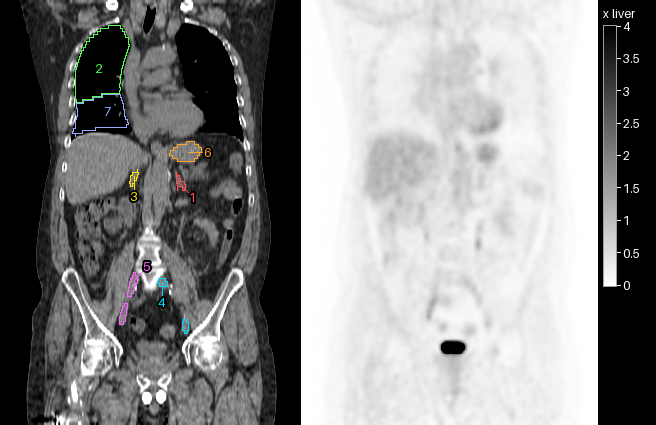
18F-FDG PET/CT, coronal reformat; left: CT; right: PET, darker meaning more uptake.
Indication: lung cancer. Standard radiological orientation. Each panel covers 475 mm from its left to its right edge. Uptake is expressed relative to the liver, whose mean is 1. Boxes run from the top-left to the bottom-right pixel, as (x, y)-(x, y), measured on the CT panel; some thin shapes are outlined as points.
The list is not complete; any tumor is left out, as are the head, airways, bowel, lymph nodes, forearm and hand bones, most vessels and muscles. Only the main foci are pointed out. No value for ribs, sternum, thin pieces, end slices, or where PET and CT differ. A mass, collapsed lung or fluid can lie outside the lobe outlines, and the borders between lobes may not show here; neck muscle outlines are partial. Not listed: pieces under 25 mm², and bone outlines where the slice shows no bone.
The plane lies in the middle of the trunk.
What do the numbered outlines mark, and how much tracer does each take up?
1: left adrenal gland
2: right upper lobe, mean uptake 0.3 times the liver's
3: right adrenal gland
4: left iliac or femoral vein
5: right iliac vein
6: stomach, mean uptake 1.2 times the liver's
7: right middle lobe, mean uptake 0.3 times the liver's
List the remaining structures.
Urinary bladder: (137, 341)-(165, 355); peak above 4 times the liver's mean, the top of the scale
Liver: (65, 134)-(135, 205) and (143, 153)-(147, 165); here 1.1 times the whole liver's mean
Left lower lobe: outline (203, 128) (241, 128) (242, 140) (240, 136) (236, 136) (235, 133) (229, 133) (228, 130) (203, 130)
Right lower lobe: (96, 125)-(129, 133)
Left upper lobe: (176, 25)-(240, 127); mean uptake 0.3 times the liver's
Pancreas: (186, 162)-(207, 180); mean uptake 0.4 times the liver's
Left thyroid lobe: (156, 0)-(165, 27)
Right thyroid lobe: (135, 0)-(145, 21); mean uptake 0.6 times the liver's
Myocardium: (170, 94)-(203, 136); mean uptake 0.9 times the liver's
Left atrium: (145, 97)-(174, 130); mean uptake 0.8 times the liver's
Right atrium: (129, 106)-(150, 130); mean uptake 0.7 times the liver's
Left ventricle: (170, 100)-(194, 130); mean uptake 0.9 times the liver's
Aorta: (151, 159)-(169, 218) and (142, 47)-(175, 68) and (143, 94)-(147, 96); mean uptake 0.8 times the liver's
Left iliac artery: (169, 284)-(179, 302) and (183, 312)-(188, 321)
Right iliac artery: (126, 297)-(128, 302)
Inferior vena cava: (129, 147)-(142, 171) and (135, 128)-(153, 143)
Portal and splenic vein: (181, 169)-(188, 177)
Pulmonary artery: (142, 69)-(169, 86); mean uptake 0.8 times the liver's
Left gluteus medius: (236, 287)-(254, 346); mean uptake 0.3 times the liver's
Right gluteus medius: (47, 284)-(68, 352); mean uptake 0.4 times the liver's
Left gluteus minimus: (223, 300)-(238, 349); mean uptake 0.3 times the liver's
Right gluteus minimus: (69, 297)-(82, 352); mean uptake 0.4 times the liver's
Left iliopsoas: outline (170, 250) (177, 253) (190, 272) (198, 300) (211, 300) (212, 297) (215, 297) (225, 278) (221, 296) (218, 297) (213, 308) (207, 312) (201, 324) (198, 324) (197, 327) (192, 327) (189, 324) (186, 309) (177, 296) (170, 277) (168, 258) and (213, 359)-(229, 390); mean uptake 0.3 times the liver's
Right iliopsoas: outline (124, 247) (130, 247) (131, 250) (125, 296) (115, 316) (111, 330) (106, 330) (89, 303) (86, 302) (83, 296) (82, 284) (88, 296) (92, 300) (96, 300) (97, 303) (101, 303) (105, 299) (108, 290) (111, 269); mean uptake 0.4 times the liver's
Left ilium and acetabulum: outline (232, 269) (240, 269) (243, 280) (237, 290) (233, 291) (224, 306) (223, 315) (218, 325) (219, 340) (206, 340) (202, 346) (198, 347) (197, 352) (194, 349) (191, 350) (189, 353) (190, 361) (186, 361) (182, 347) (187, 337) (208, 318) (209, 312) (212, 311) (225, 290); mean uptake 0.3 times the liver's
Left pubic bone: (158, 372)-(170, 393)
Right ilium and acetabulum: outline (67, 269) (73, 269) (76, 272) (85, 302) (100, 324) (120, 344) (122, 352) (118, 365) (116, 365) (115, 356) (112, 352) (106, 352) (105, 349) (91, 349) (90, 346) (85, 346) (86, 325) (78, 303) (69, 293) (62, 280) (62, 275); mean uptake 0.5 times the liver's
Right pubic bone: (137, 375)-(149, 393)
Left clavicle: (181, 0)-(191, 11)
Right clavicle: (106, 0)-(117, 8)
Left femur: (195, 341)-(221, 368); mean uptake 0.1 times the liver's
Right femur: outline (91, 344) (101, 344) (102, 347) (109, 350) (111, 365) (108, 371) (101, 371) (99, 368) (93, 374) (87, 374) (86, 377) (82, 377) (81, 380) (77, 381) (78, 408) (74, 408) (71, 384) (72, 381) (77, 381) (80, 377) (82, 353) (85, 347) (90, 347); mean uptake 0.2 times the liver's
Vertebrae (parts of three levels): (140, 228)-(158, 240) and (136, 244)-(160, 265) and (138, 269)-(164, 290); mean uptake 0.5 times the liver's
Right ribs: (108, 19)-(118, 24) and (89, 28)-(96, 33) and (76, 44)-(82, 52) and (69, 62)-(75, 71) and (68, 78)-(74, 86) and (69, 97)-(74, 105) and (69, 116)-(75, 124) and (65, 137)-(69, 146) and (62, 162)-(66, 171) and (59, 187)-(63, 199)
Left ribs: (185, 19)-(197, 24) and (209, 28)-(216, 33) and (223, 41)-(229, 49) and (230, 56)-(236, 65) and (235, 78)-(240, 83) and (237, 97)-(243, 105) and (239, 116)-(246, 127) and (244, 137)-(248, 149) and (247, 166)-(250, 174) and (249, 194)-(253, 205)